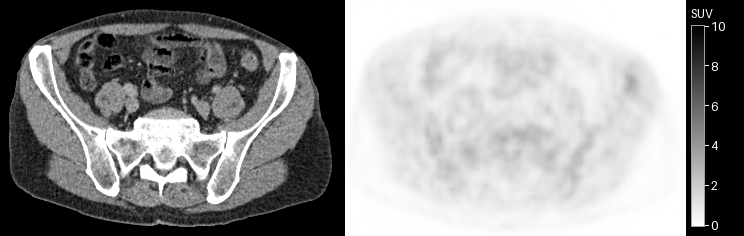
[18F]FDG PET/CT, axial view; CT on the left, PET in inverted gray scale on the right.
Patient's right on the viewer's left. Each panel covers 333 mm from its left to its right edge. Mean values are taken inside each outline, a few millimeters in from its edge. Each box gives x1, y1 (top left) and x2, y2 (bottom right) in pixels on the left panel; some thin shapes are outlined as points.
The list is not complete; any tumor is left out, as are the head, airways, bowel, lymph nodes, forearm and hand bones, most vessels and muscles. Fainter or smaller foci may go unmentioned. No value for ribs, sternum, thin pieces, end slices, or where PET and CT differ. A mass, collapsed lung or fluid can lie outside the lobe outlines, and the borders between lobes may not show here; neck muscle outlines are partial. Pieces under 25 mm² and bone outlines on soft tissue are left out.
Pelvic level.
Outlined structures:
Left iliac artery: x1=213 y1=85 x2=221 y2=92
Right iliac artery: x1=123 y1=84 x2=135 y2=95
Left iliac vein: x1=196 y1=101 x2=210 y2=117
Right iliac vein: x1=125 y1=96 x2=138 y2=112
Left deep back muscles: x1=166 y1=184 x2=201 y2=207; SUVmean 1.0
Right deep back muscles: x1=123 y1=178 x2=155 y2=204; SUVmean 1.0
Left gluteus maximus: x1=234 y1=161 x2=286 y2=201; SUVmean 0.9
Right gluteus maximus: x1=46 y1=156 x2=93 y2=197; SUVmean 0.9
Left gluteus medius: outline 302,79 312,90 312,109 301,134 281,154 246,169 246,156 263,131 287,112; SUVmean 1.2
Right gluteus medius: outline 25,76 35,84 56,117 81,145 84,153 81,163 59,154 37,137 20,95 20,81; SUVmean 1.1
Left iliopsoas: x1=211 y1=68 x2=278 y2=129; SUVmean 1.2
Right iliopsoas: x1=56 y1=71 x2=124 y2=124; SUVmean 1.2
Left ilium: outline 282,51 293,53 296,58 292,95 286,106 263,124 250,141 239,165 238,181 230,194 218,203 211,203 208,201 208,182 225,149 228,133 247,130 267,112 279,86 279,55; SUVmean 1.9
Right ilium: outline 36,45 50,45 56,87 68,109 89,127 104,130 105,147 118,175 115,195 97,189 86,172 88,162 82,141 34,80 29,51; SUVmean 1.6
Sacrum: x1=106 y1=118 x2=225 y2=178 and outline 145,165 162,178 182,168 185,170 185,180 165,181 160,194 158,181 140,177 140,168; SUVmean 2.0